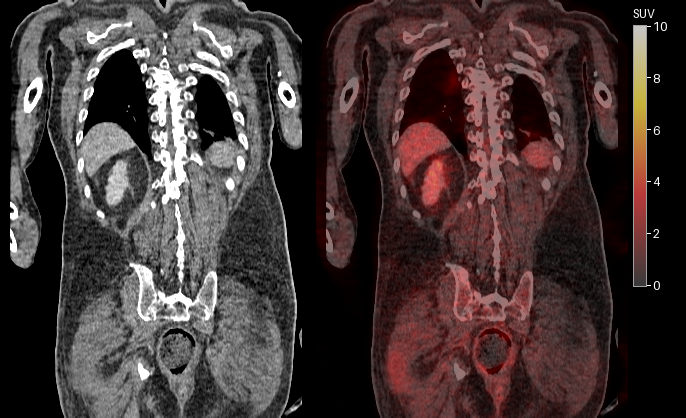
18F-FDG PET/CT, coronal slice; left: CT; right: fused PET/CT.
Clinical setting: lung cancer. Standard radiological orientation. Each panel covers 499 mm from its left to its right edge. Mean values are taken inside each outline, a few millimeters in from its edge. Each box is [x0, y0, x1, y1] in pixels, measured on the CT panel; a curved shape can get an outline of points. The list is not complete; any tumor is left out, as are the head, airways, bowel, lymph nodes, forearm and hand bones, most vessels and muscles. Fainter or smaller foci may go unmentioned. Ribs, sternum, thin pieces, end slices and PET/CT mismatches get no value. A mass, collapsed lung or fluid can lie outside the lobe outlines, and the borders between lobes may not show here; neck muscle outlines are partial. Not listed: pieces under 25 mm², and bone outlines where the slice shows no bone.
The plane lies in the back part of the trunk.
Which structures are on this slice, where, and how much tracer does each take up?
On this slice:
- Right kidney: [105, 159, 128, 205]; mean SUV 3.4
- Liver: [82, 122, 135, 175]; mean SUV 2.8
- Lower lobe of the left lung: [195, 75, 234, 147]; mean SUV 0.6
- Lower lobe of the right lung: [84, 51, 150, 156]; mean SUV 0.7
- Spleen: [208, 139, 234, 168]; mean SUV 2.4
- Left paraspinal muscles: [181, 169, 222, 293] and [168, 34, 187, 66]; mean SUV 1.0
- Right paraspinal muscles: [136, 202, 176, 290] and [143, 28, 161, 63]; mean SUV 1.1
- Left gluteus maximus: [207, 277, 278, 402]; mean SUV 0.8
- Right gluteus maximus: [73, 296, 126, 417]; mean SUV 1.6
- Right gluteus medius: [117, 272, 138, 314]; mean SUV 1.2
- Left iliac bone: [197, 270, 215, 314]; mean SUV 1.7
- Right iliac bone: [129, 262, 156, 320]; mean SUV 1.9
- Right ischium: [136, 362, 150, 380]
- Sacrum: [153, 289, 208, 320]; mean SUV 1.6
- Left humerus: [278, 81, 294, 108]; mean SUV 0.9
- Right humerus: [24, 77, 41, 113]; mean SUV 0.6
- Left scapula: outline 194,22 197,26 201,26 211,32 213,38 219,45 229,45 231,49 230,55 224,57 206,31 194,29; mean SUV 1.5
- Right scapula: outline 118,22 119,24 120,22 121,24 124,22 129,23 128,25 121,25 120,27 112,27 106,35 98,38 95,42 88,42 88,32 92,32 96,36 99,36 107,31 110,24 117,24
- Vertebrae (parts of 14 levels): [163, 32, 166, 38] and [162, 47, 165, 53] and [143, 49, 149, 57] and [159, 58, 168, 68] and [178, 64, 187, 72] and [147, 67, 173, 83] and [153, 82, 185, 98] and [157, 96, 164, 110] and [171, 97, 184, 113] and [158, 111, 164, 125] and [172, 112, 185, 130] and [173, 129, 185, 147] and [159, 131, 166, 143] and [174, 146, 187, 179] and [160, 150, 168, 164] and [160, 171, 187, 200] and [162, 195, 165, 203] and [151, 201, 154, 207] and [175, 204, 179, 220] and [177, 223, 184, 239] and [176, 240, 182, 256] and [177, 257, 182, 269]; mean SUV 1.5
- Right ribs: outline 129,39 133,39 133,44 110,51 107,55 96,61 96,58 101,51 109,49 110,47 116,47 and [133, 49, 141, 57] and [141, 64, 146, 70] and [87, 69, 96, 80] and [146, 79, 151, 87] and [83, 88, 92, 100] and [149, 94, 155, 104] and [79, 111, 86, 121] and [151, 112, 157, 121] and [76, 131, 81, 143] and [152, 131, 157, 141] and [154, 152, 158, 160] and [77, 159, 81, 171] and [84, 186, 88, 196] and [96, 210, 102, 216]
- Left ribs: [197, 52, 219, 66] and outline 191,64 198,64 210,71 223,73 227,77 229,85 224,81 218,80 211,72 193,70 190,66 and [185, 77, 195, 85] and [184, 92, 192, 100] and [227, 94, 237, 106] and [185, 111, 192, 117] and [235, 112, 243, 126] and [188, 131, 195, 138] and [239, 135, 246, 149] and [190, 154, 199, 164] and [238, 157, 243, 170] and [228, 180, 234, 188]
Increased uptake in or close to the right kidney lies at [113, 172, 117, 173] and [120, 163, 123, 168]; brightest of these: SUV up to 4.6 here.